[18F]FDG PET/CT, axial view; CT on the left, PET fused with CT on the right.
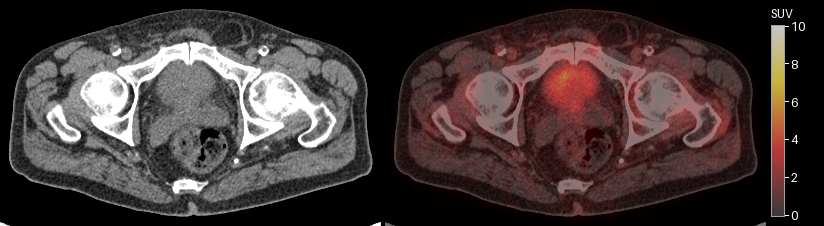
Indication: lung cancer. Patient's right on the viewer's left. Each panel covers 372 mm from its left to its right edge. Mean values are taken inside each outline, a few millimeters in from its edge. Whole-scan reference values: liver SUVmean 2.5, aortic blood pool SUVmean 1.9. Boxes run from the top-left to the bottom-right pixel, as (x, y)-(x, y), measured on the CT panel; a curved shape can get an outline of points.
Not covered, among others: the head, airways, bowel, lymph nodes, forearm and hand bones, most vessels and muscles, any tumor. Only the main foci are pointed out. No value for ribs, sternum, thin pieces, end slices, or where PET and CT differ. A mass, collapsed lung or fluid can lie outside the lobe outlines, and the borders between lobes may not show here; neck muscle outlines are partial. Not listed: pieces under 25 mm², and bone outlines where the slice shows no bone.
Pelvis.
| Structure | Location | Uptake |
|---|---|---|
| urinary bladder | (157, 64)-(213, 104) | peak SUV 5.4 in this picture |
| left femoral artery | (259, 46)-(269, 54) | - |
| right femoral artery | (110, 46)-(119, 54) | - |
| left femoral vein | (245, 47)-(258, 60) | - |
| right femoral vein | (120, 47)-(132, 58) | - |
| left gluteus maximus | outline (342, 139) (349, 141) (352, 152) (346, 162) (335, 168) (279, 180) (224, 199) (213, 199) (208, 194) (214, 184) (242, 167) (290, 153) (324, 149) | SUVmean 0.8 |
| right gluteus maximus | outline (36, 138) (67, 152) (99, 156) (133, 170) (158, 184) (163, 189) (164, 199) (158, 202) (145, 199) (130, 192) (117, 191) (84, 175) (37, 165) (28, 151) | SUVmean 0.8 |
| right gluteus medius | (30, 99)-(53, 134) | SUVmean 1.2 |
| left iliopsoas | (268, 47)-(307, 85) | SUVmean 0.9 |
| right iliopsoas | (70, 49)-(110, 66) | SUVmean 0.9 |
| left ilium, acetabulum and pubic bone | outline (191, 43) (215, 47) (220, 55) (234, 63) (259, 69) (244, 87) (244, 94) (248, 101) (250, 96) (260, 115) (281, 123) (280, 128) (240, 149) (244, 138) (244, 115) (240, 108) (239, 89) (212, 66) (191, 60) | SUVmean 1.3 |
| right ilium, acetabulum and pubic bone | outline (184, 43) (187, 46) (186, 60) (173, 60) (139, 86) (130, 126) (133, 145) (94, 125) (93, 116) (113, 112) (124, 94) (124, 84) (113, 74) (119, 67) (144, 63) (162, 47) | SUVmean 1.0 |
| coccyx or lowest sacrum | (173, 180)-(204, 191) | - |
| left femur | (249, 71)-(336, 146) | SUVmean 0.8 |
| right femur | (79, 71)-(127, 117) and (46, 105)-(79, 141) | SUVmean 0.7 |
On PET there is increased uptake at (166, 70)-(193, 93), in or next to the urinary bladder (peak SUV 5.4 in this picture).